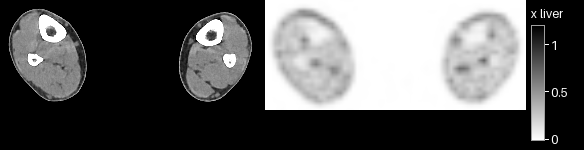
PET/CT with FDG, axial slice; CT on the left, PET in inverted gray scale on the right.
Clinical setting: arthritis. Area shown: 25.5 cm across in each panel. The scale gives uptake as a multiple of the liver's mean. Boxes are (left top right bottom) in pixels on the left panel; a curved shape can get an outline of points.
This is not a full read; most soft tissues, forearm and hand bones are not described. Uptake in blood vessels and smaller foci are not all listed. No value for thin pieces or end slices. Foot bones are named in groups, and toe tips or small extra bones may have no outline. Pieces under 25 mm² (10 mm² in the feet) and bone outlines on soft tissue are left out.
The slice passes through the lower legs.
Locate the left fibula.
At (224 53 235 67).
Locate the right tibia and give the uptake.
At (38 15 66 43); mean uptake 0.1 times the liver's.
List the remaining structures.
Right fibula: (27 53 42 66)
Left tibia: (196 19 223 46); mean uptake 0.1 times the liver's